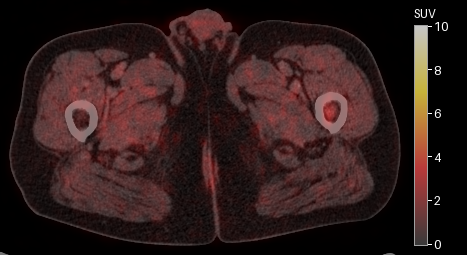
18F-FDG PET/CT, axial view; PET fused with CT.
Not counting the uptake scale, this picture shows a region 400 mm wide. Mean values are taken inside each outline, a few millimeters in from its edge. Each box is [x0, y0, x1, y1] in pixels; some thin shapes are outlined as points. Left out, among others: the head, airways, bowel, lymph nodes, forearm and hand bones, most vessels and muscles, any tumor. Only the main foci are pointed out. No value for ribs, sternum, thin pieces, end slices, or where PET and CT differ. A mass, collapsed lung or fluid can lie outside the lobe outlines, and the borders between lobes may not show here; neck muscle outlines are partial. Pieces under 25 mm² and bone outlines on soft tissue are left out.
Level of the upper thighs, below the pelvic bones.
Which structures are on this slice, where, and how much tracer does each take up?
The left gluteus maximus is at [261, 147, 365, 214], mean SUV 0.9. The right gluteus maximus is at [60, 159, 167, 218], mean SUV 0.9. Left femur [315, 92, 347, 133]: mean SUV 1.7. Right femur [65, 100, 97, 141]: mean SUV 1.0.